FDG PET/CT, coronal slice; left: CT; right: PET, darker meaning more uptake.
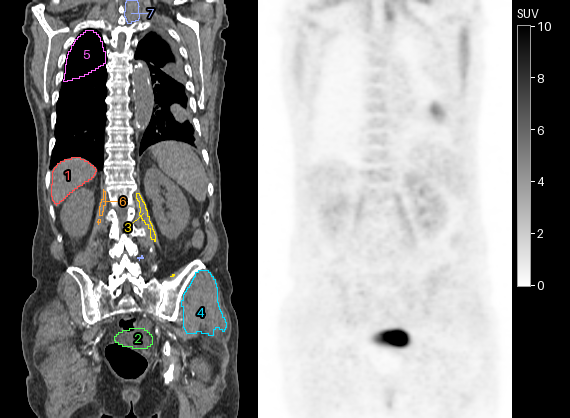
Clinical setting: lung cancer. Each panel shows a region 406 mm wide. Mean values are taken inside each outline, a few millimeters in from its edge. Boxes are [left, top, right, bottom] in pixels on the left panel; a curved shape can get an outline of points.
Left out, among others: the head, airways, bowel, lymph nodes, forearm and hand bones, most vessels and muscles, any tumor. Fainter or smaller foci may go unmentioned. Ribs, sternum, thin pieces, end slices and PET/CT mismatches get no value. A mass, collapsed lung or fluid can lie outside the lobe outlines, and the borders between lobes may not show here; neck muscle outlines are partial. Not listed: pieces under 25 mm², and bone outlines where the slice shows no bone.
The plane lies in the back part of the trunk.
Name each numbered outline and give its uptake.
1: liver, SUVmean 1.3
2: urinary bladder, peak above SUV 10, the top of the scale
3: left psoas and iliacus, SUVmean 2.5
4: left gluteus medius, SUVmean 1.0
5: right upper lobe, SUVmean 0.4, well below the liver
6: right psoas
7: left deep back muscles, overlapped by the focus
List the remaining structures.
Left kidney: [144, 167, 189, 237]; SUVmean 2.0, above the liver
Right kidney: [60, 187, 93, 235]; SUVmean 1.8, above the liver
Left lower lobe: outline 136,51 144,54 170,79 181,84 181,95 185,97 185,102 180,98 173,98 164,109 164,113 166,119 172,124 191,126 193,129 189,133 192,137 191,143 184,140 176,140 171,134 171,138 153,141 139,153 140,142 150,123 151,116 155,118 155,112 160,112 162,107 154,98 154,94 157,92 153,91 155,84 159,86 161,82 156,78 152,83 151,75 154,77 155,73 148,70 147,64 142,59 134,57; SUVmean 0.6, below the liver
Right lower lobe: [50, 64, 105, 168]; SUVmean 0.4, well below the liver
Left upper lobe: [136, 34, 171, 66]; SUVmean 0.4, well below the liver
Spleen: [152, 142, 206, 201]; SUVmean 1.5, above the liver
Stomach: [162, 142, 168, 143]
Aorta: [132, 62, 152, 128]; SUVmean 1.2, similar to the liver
Right deep back muscles: [101, 2, 117, 27] and [97, 251, 112, 269] and [101, 238, 110, 246]; SUVmean 1.1 away from the focus
Left gluteus maximus: [184, 358, 219, 411] and [214, 328, 222, 336] and [203, 345, 213, 350]; SUVmean 0.9
Right gluteus maximus: [36, 300, 95, 413]; SUVmean 0.8
Right gluteus medius: [59, 274, 81, 320]; SUVmean 0.8
Left ilium: outline 195,259 198,259 203,267 194,272 180,292 177,314 174,320 161,318 158,316 158,309 162,303 162,294 164,293 162,281 170,281 178,276 185,266; SUVmean 1.4
Left ischium: [164, 364, 172, 381]
Left hip bone: [162, 343, 168, 353]
Right ilium: [68, 266, 97, 323]; SUVmean 1.3
Sacrum: [94, 281, 143, 320] and [134, 279, 161, 314] and [115, 291, 121, 295]; SUVmean 1.3
Left clavicle: [174, 0, 187, 5]
Right clavicle: [54, 0, 57, 3]
Left scapula: outline 178,13 182,17 196,19 198,24 197,31 202,73 202,108 198,106 202,84 197,36 191,27 177,18 and [204, 0, 215, 3]; SUVmean 1.2
Right scapula: outline 39,4 43,6 42,14 47,25 52,30 59,30 66,26 68,28 68,31 59,31 50,39 45,67 47,100 44,98 44,67 48,50 48,36 32,10 33,6 38,6; SUVmean 0.9
Vertebrae (parts of 17 levels): [118, 6, 122, 12] and [118, 17, 123, 23] and [101, 21, 109, 29] and [112, 21, 140, 36] and [109, 36, 117, 46] and [124, 36, 130, 53] and [109, 52, 130, 68] and [108, 69, 128, 83] and [106, 84, 129, 98] and [106, 99, 130, 113] and [106, 114, 131, 130] and [106, 131, 133, 145] and [104, 148, 133, 164] and [103, 165, 133, 183] and [107, 186, 135, 203] and [127, 208, 135, 220] and [106, 210, 117, 237] and [130, 223, 145, 235] and [127, 225, 129, 233] and [109, 225, 113, 237] and [114, 234, 133, 256] and [134, 246, 136, 254] and [109, 249, 114, 256] and [115, 255, 135, 275] and [136, 262, 139, 275] and outline 113,264 117,270 118,277 121,277 123,274 129,274 131,277 139,277 138,284 134,284 126,276 115,288 113,286 112,277 110,276 113,273 and [152, 264, 156, 269]; SUVmean 1.6
Right ribs: [74, 21, 100, 31] and [103, 36, 109, 42] and [64, 37, 73, 48] and [106, 49, 110, 57] and [59, 54, 65, 66] and [56, 73, 62, 83] and [53, 92, 58, 104] and [51, 112, 55, 128] and [49, 137, 55, 155] and [46, 171, 49, 186] and [50, 204, 53, 216] and [57, 234, 61, 241]
Left ribs: [140, 22, 149, 29] and [167, 30, 178, 40] and [132, 39, 136, 44] and [180, 47, 186, 57] and [130, 52, 132, 57] and [184, 66, 190, 76] and [186, 82, 193, 93] and [190, 97, 194, 111] and [193, 118, 199, 136] and [202, 150, 207, 162] and [208, 182, 211, 194] and [204, 212, 208, 220]
A focus of increased uptake lies in the chest, left of the midline, next to the left lower lobe, at [171, 103, 186, 119]; peak SUV 4.6 in this picture. A focus of increased uptake lies in the left deep back muscles, at [126, 0, 141, 21]; peak SUV 4.3 in this picture. A focus of increased uptake lies in the lower neck, left of the midline, next to the left clavicle, at [159, 0, 172, 3]; peak SUV 4.0 in this picture. An area of increased uptake lies at the level of the chest, 14 cm left of the midline, next to the left scapula, covering [201, 28, 209, 78]; peak SUV 3.7 in this picture. Focal uptake in the lower neck, right of the midline, at [67, 0, 83, 5]: peak SUV 3.2 in this picture. Focal uptake in the lower neck, left of the midline, at [143, 0, 147, 12]: peak SUV 2.8 in this picture.